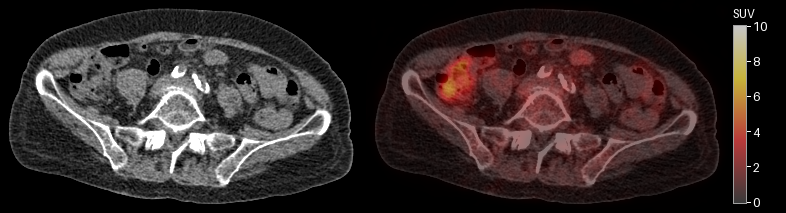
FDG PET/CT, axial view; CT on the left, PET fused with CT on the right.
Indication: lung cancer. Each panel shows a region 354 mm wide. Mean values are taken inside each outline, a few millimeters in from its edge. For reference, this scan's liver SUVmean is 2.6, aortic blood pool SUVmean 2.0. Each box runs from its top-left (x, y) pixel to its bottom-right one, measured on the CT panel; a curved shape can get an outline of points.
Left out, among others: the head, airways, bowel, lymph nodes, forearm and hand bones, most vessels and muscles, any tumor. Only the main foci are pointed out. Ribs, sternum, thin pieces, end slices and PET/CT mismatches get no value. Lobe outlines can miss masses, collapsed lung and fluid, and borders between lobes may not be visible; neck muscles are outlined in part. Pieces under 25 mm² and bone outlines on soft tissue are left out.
Pelvis.
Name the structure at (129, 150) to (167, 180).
Right deep back muscles, SUVmean 0.8.
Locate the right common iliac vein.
At (149, 76) to (168, 97).
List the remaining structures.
Left gluteus maximus: (246, 167) to (264, 174)
Left iliac vein: (174, 78) to (201, 100)
Left ilium: outline (323, 107) (330, 113) (330, 122) (324, 132) (260, 146) (239, 164) (225, 185) (220, 185) (215, 169) (239, 148) (245, 138) (270, 141) (285, 137) (302, 127) (317, 109); SUVmean 1.0
Left common iliac artery: (192, 75) to (210, 94)
Left psoas: (217, 86) to (241, 114); SUVmean 0.9
Right gluteus medius: outline (45, 98) (90, 130) (101, 144) (101, 149) (92, 148) (54, 117) (45, 108); SUVmean 0.7
Right gluteus maximus: (92, 153) to (102, 160)
Vertebra: (142, 90) to (204, 129) and (152, 141) to (162, 148); SUVmean 1.6
Right common iliac artery: (171, 64) to (185, 77)
Left deep back muscles: (177, 157) to (211, 185); SUVmean 0.8
Left gluteus medius: (245, 135) to (316, 168); SUVmean 0.6
Right iliacus: outline (63, 95) (68, 96) (80, 106) (99, 110) (110, 116) (111, 119) (108, 122) (92, 119) (72, 108)
Left iliacus: outline (305, 118) (302, 126) (281, 136) (262, 139) (243, 134) (245, 126) (263, 130) (287, 129)
Right ilium: outline (42, 67) (51, 73) (57, 91) (72, 109) (108, 127) (114, 142) (127, 157) (117, 172) (105, 156) (95, 133) (56, 100) (38, 92) (35, 76); SUVmean 1.1
Right psoas: (117, 70) to (147, 102); SUVmean 1.3
Sacrum: outline (214, 132) (231, 135) (233, 145) (213, 151) (207, 145) (204, 149) (198, 145) (186, 145) (171, 166) (171, 152) (187, 143) (194, 133) and (115, 126) to (162, 145); SUVmean 1.1
Further areas of uptake in the abdomen or pelvis: (76, 59) to (103, 97); peak SUV 5.8 in this picture.